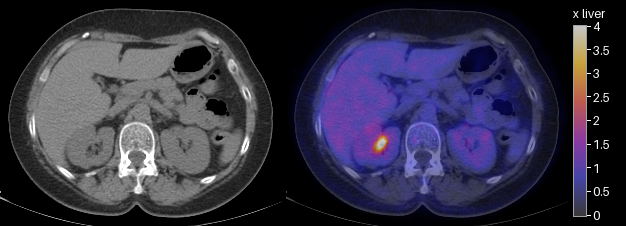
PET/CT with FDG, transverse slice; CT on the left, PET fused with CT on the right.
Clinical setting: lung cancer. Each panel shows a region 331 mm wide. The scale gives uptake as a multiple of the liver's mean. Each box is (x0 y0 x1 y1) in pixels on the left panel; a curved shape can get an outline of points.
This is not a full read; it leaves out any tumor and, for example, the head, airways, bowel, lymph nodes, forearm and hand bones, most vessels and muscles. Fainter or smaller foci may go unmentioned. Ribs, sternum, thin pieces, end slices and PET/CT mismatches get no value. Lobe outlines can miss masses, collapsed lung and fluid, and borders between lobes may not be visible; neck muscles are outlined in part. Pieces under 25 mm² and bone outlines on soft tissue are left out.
The slice passes through the abdomen.
Left kidney, (160 126 209 173), mean uptake 1.0 times the liver's. Right kidney, (67 126 114 167), mean uptake 1.2 times the liver's. Liver (36 42 184 166): mean uptake on this slice 1.0 times the whole liver's mean. The pancreas is at (131 76 182 107), mean uptake 0.6 times the liver's. The spleen is at (219 130 241 164). The stomach is at (170 43 213 82), mean uptake 0.4 times the liver's. The aorta is at (133 103 149 119), mean uptake 0.8 times the liver's. The inferior vena cava is at (112 99 127 112). The portal and splenic vein is at (122 84 155 93). The left deep back muscles are at (146 172 192 202), mean uptake 0.3 times the liver's. Right deep back muscles, (82 174 131 201), mean uptake 0.3 times the liver's. Vertebrae (parts of two levels), (118 122 157 176) and (134 168 150 193) and (125 169 133 174), mean uptake 0.7 times the liver's. Right ribs: (30 116 34 135) and (57 166 71 177) and (86 172 94 175). Left ribs: (229 61 237 71) and (242 87 250 100) and (241 137 248 153) and (201 176 215 183).
Increased uptake in or close to the right kidney lies at (87 135 102 152); peak over 4 x liver, where the scale ends.